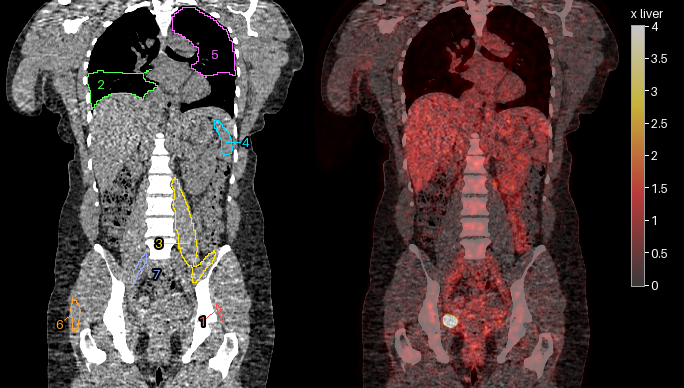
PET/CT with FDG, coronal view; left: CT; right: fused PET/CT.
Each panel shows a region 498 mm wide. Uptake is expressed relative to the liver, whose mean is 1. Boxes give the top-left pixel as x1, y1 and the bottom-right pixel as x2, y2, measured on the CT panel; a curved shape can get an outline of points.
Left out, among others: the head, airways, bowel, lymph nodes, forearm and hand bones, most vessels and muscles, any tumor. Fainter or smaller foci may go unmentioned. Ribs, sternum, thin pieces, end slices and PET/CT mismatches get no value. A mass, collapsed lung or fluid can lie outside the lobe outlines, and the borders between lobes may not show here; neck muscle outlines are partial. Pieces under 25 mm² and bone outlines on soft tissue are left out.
The plane lies in the middle of the trunk.
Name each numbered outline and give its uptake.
1: left gluteus minimus
2: right lower lobe, mean uptake 0.2 times the liver's
3: left iliopsoas, mean uptake 0.2 times the liver's
4: spleen, mean uptake 0.8 times the liver's
5: left upper lobe, mean uptake 0.2 times the liver's
6: right gluteus maximus, mean uptake 0.2 times the liver's
7: right iliac vein
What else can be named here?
Left kidney: x1=179 y1=145 x2=216 y2=195; mean uptake 1.1 times the liver's
Right kidney: x1=126 y1=155 x2=140 y2=178
Liver: x1=91 y1=94 x2=152 y2=192 and x1=185 y1=110 x2=224 y2=119; here 1.1 times the whole liver's mean
Left lower lobe: x1=181 y1=73 x2=234 y2=118; mean uptake 0.2 times the liver's
Right middle lobe: x1=88 y1=63 x2=134 y2=72
Right upper lobe: x1=88 y1=9 x2=157 y2=68; mean uptake 0.2 times the liver's
Stomach: x1=183 y1=117 x2=213 y2=145; mean uptake 1.0 times the liver's
Myocardium: x1=182 y1=75 x2=209 y2=101
Left atrium: x1=155 y1=63 x2=183 y2=85; mean uptake 0.8 times the liver's
Aorta: x1=166 y1=107 x2=178 y2=148 and x1=170 y1=37 x2=187 y2=49; mean uptake 0.8 times the liver's
Left iliac vein: x1=169 y1=250 x2=187 y2=289; mean uptake 0.8 times the liver's
Inferior vena cava: x1=141 y1=130 x2=149 y2=153 and x1=148 y1=92 x2=158 y2=106
Pulmonary artery: x1=180 y1=47 x2=191 y2=55
Left gluteus maximus: x1=238 y1=300 x2=247 y2=339; mean uptake 0.2 times the liver's
Left gluteus medius: x1=213 y1=252 x2=243 y2=330; mean uptake 0.2 times the liver's
Right gluteus medius: x1=73 y1=249 x2=105 y2=317; mean uptake 0.2 times the liver's
Right gluteus minimus: x1=100 y1=283 x2=110 y2=311
Right iliopsoas: x1=103 y1=180 x2=146 y2=282; mean uptake 0.2 times the liver's
Left ilium, acetabulum and ischium: outline 225,245 229,247 228,251 213,266 207,278 207,292 209,293 210,305 212,306 215,320 210,327 209,334 190,354 189,361 182,362 182,356 191,347 192,338 194,337 194,319 196,318 198,306 196,284 203,279 216,260 219,250; mean uptake 0.5 times the liver's
Right ilium, acetabulum and ischium: outline 96,243 100,246 114,276 123,284 120,306 124,324 124,340 127,349 132,354 132,362 125,362 121,359 119,350 115,349 114,338 103,321 103,315 111,298 112,277 105,262 94,248; mean uptake 0.5 times the liver's
Left femur: x1=209 y1=332 x2=237 y2=378; mean uptake 0.3 times the liver's
Right femur: x1=79 y1=328 x2=105 y2=371; mean uptake 0.4 times the liver's
Left scapula: outline 250,0 256,0 256,6 253,10 253,12 252,12 251,13 251,15 250,16 250,18 249,19 249,25 250,26 250,28 251,29 252,29 252,30 253,31 256,32 256,36 249,36 249,35 247,33 247,22 246,21 246,19 244,17 244,16 242,14 241,14 241,13 240,12 233,12 232,11 230,11 230,9 229,8 229,7 229,8 230,9 233,10 233,11 234,12 238,12 239,11 239,10 239,11 240,12 243,12 244,11 244,10 246,10 248,8 248,7 249,6 249,3 250,2; mean uptake 0.3 times the liver's
Right scapula: x1=64 y1=16 x2=87 y2=33 and x1=59 y1=0 x2=69 y2=5; mean uptake 0.5 times the liver's
Vertebrae (parts of 10 levels): x1=152 y1=0 x2=172 y2=9 and x1=155 y1=12 x2=170 y2=22 and x1=159 y1=23 x2=167 y2=34 and x1=156 y1=133 x2=163 y2=135 and x1=153 y1=139 x2=166 y2=153 and x1=149 y1=157 x2=170 y2=172 and x1=147 y1=176 x2=171 y2=192 and x1=145 y1=198 x2=172 y2=214 and x1=145 y1=218 x2=174 y2=236 and x1=145 y1=239 x2=175 y2=258; mean uptake 0.8 times the liver's
Right ribs: x1=125 y1=1 x2=149 y2=11 and x1=103 y1=22 x2=111 y2=27 and x1=92 y1=38 x2=96 y2=44 and x1=86 y1=51 x2=90 y2=56 and x1=84 y1=61 x2=87 y2=68 and x1=82 y1=76 x2=86 y2=84 and x1=86 y1=92 x2=89 y2=101 and x1=87 y1=111 x2=90 y2=122 and x1=87 y1=133 x2=90 y2=145 and x1=88 y1=160 x2=90 y2=169 and x1=93 y1=182 x2=97 y2=189
Left ribs: x1=176 y1=0 x2=195 y2=3 and x1=172 y1=6 x2=176 y2=12 and x1=210 y1=12 x2=218 y2=17 and x1=233 y1=38 x2=236 y2=43 and x1=235 y1=50 x2=238 y2=58 and x1=237 y1=67 x2=239 y2=75 and x1=235 y1=86 x2=238 y2=97 and x1=234 y1=104 x2=236 y2=116 and x1=234 y1=124 x2=236 y2=138 and x1=234 y1=149 x2=236 y2=162 and x1=230 y1=174 x2=233 y2=182 and x1=227 y1=196 x2=230 y2=201
There is increased uptake at x1=128 y1=313 x2=141 y2=327 (peak over 4 x liver, where the scale ends).